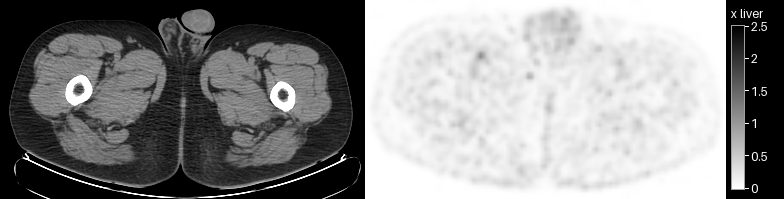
FDG PET/CT, axial slice; CT on the left, PET in inverted gray scale on the right.
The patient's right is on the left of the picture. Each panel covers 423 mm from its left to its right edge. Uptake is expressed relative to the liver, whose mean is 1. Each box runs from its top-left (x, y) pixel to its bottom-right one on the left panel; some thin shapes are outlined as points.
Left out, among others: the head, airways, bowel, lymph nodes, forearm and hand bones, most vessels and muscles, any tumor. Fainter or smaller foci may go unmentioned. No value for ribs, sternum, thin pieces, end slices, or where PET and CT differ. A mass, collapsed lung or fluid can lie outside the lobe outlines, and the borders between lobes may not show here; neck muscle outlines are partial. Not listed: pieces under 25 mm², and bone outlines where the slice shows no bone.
Level of the upper thighs, below the pelvic bones.
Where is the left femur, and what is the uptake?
At (270, 81) to (295, 111); mean uptake 0.1 times the liver's.
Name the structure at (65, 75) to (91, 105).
Right femur, mean uptake 0.1 times the liver's.
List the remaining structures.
Left gluteus maximus: (233, 125) to (299, 164); mean uptake 0.2 times the liver's
Right gluteus maximus: (60, 121) to (130, 162); mean uptake 0.2 times the liver's